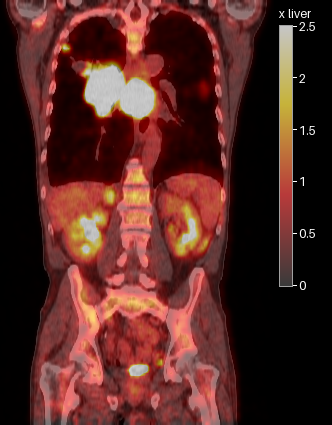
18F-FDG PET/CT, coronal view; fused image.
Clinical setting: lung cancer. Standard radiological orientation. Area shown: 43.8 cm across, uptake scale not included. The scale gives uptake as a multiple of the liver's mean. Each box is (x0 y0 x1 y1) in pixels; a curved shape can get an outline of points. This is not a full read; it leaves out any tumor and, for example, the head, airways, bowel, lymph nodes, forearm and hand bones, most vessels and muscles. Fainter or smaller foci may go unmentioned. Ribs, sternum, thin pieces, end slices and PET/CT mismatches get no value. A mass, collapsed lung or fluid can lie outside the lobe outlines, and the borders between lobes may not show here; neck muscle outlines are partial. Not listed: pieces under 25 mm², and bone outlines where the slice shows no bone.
The plane lies in the middle of the trunk.
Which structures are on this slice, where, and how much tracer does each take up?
Left kidney, (159 194 201 255), mean uptake 1.7 times the liver's. Right kidney (62 209 107 265): mean uptake 1.7 times the liver's. Liver (46 184 114 230): here 1.0 times the whole liver's mean away from the focus. Left lower lobe, (153 94 222 183) and (152 78 157 83), mean uptake 0.3 times the liver's. Right lower lobe (47 78 132 183): mean uptake 0.3 times the liver's. Left upper lobe, (145 12 216 102), mean uptake 0.3 times the liver's. Right upper lobe, (55 19 124 96), mean uptake 0.3 times the liver's. The spleen is at (166 175 219 227), mean uptake 0.9 times the liver's. The left atrium is at (123 94 146 111), above 2.5 times the liver's mean, the top of the scale. The aorta is at (142 131 159 171) and (144 56 163 77), mean uptake 0.7 times the liver's. Pulmonary artery: (161 81 176 102). The right deep back muscles are at (116 0 124 5). Left gluteus medius (199 281 223 358): mean uptake 0.4 times the liver's. The right gluteus medius is at (38 275 69 365), mean uptake 0.5 times the liver's. Left gluteus minimus, (190 309 212 361), mean uptake 0.4 times the liver's. Right gluteus minimus, outline 72,312 74,312 77,319 76,340 68,355 65,355 64,358 59,358 58,361 50,361 51,356 56,356 64,346, mean uptake 0.5 times the liver's. Left psoas (150 216 170 277): mean uptake 0.3 times the liver's. Left iliacus: (171 287 189 308). Right psoas, (97 212 118 274), mean uptake 0.5 times the liver's. The right iliacus is at (84 284 94 302). The left ilium and acetabulum are at (163 269 203 380), mean uptake 0.9 times the liver's. The left inferior pubic (ischiopubic) ramus is at (150 394 159 408). Right ilium and acetabulum, (67 266 102 383), mean uptake 0.9 times the liver's. The right inferior pubic (ischiopubic) ramus is at (107 397 117 408). Sacrum, (95 291 165 321), mean uptake 1.2 times the liver's. Left clavicle: (190 0 198 2). Right clavicle: (70 0 80 5). Left femur, (176 356 219 424), mean uptake 0.6 times the liver's. Right femur (40 359 86 424): mean uptake 0.6 times the liver's. Left humerus, (226 0 255 18), mean uptake 0.2 times the liver's. The right humerus is at (16 0 47 18), mean uptake 0.2 times the liver's. Left scapula: (209 0 215 8). Right scapula at (32 9 46 27) and (56 0 64 8). Vertebrae (parts of 12 levels) (130 0 141 2) and (151 0 159 5) and (125 3 133 11) and (138 3 148 11) and (114 9 147 30) and (127 31 143 49) and (132 50 135 52) and (130 159 137 165) and (125 166 147 183) and (122 187 150 208) and (120 209 150 230) and (121 231 148 252) and (117 253 126 265) and (138 253 147 265) and (107 275 124 283) and (139 275 154 286) and (122 284 140 290): mean uptake 1.3 times the liver's. Right ribs: outline 93,9 113,9 114,15 89,15 88,18 82,18 81,21 75,21 74,24 70,24 72,19 81,15 81,12 92,12 and (60 31 67 40) and (54 47 60 55) and (52 62 56 71) and (49 81 55 93) and (46 103 52 115) and (45 128 50 140) and (41 150 45 161) and (41 187 44 199) and (48 225 52 233). The left ribs are at (152 12 156 18) and (193 19 203 24) and (208 34 214 43) and (212 50 217 58) and (214 66 219 74) and (215 84 220 96) and (215 106 221 121) and (218 131 223 146) and (221 153 225 168) and (221 191 224 199) and (216 225 220 233).
On PET there is increased uptake at (179 219 196 246), in or next to the left kidney (peak above 2.5 times the liver's mean, the top of the scale). Increased uptake in or close to the right kidney lies at (80 216 102 246) and (82 244 90 252); highest among them: peak above 2.5 times the liver's mean, the top of the scale.
Increased uptake in the chest, right of the midline, next to the right lower lobe and the right upper lobe covers (82 62 155 118) (peak above 2.5 times the liver's mean, the top of the scale). A focus of increased uptake lies in the chest, right of the midline, next to the right upper lobe and a right rib, at (62 44 69 52); peak above 2.5 times the liver's mean, the top of the scale. There is a focus of increased uptake in the liver (peak uptake 2.1 times the liver's mean), at (109 194 111 199).
Further areas of uptake in the abdomen or pelvis: (129 366 147 374); peak above 2.5 times the liver's mean, the top of the scale.